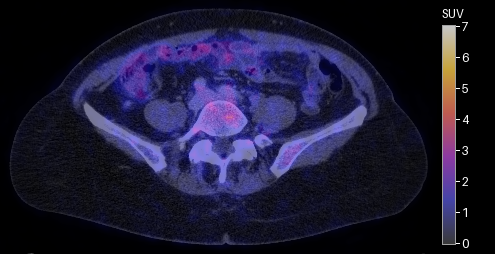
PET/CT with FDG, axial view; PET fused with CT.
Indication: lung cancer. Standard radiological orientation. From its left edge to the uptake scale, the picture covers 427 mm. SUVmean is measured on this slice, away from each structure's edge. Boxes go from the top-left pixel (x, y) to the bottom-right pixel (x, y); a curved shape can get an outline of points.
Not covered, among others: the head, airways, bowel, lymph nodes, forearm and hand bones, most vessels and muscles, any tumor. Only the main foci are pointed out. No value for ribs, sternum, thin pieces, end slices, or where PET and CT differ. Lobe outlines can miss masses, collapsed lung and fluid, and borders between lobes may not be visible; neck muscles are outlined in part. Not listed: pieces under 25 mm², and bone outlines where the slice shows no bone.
Level of the iliac crests.
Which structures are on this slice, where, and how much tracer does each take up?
| Structure | Location | Uptake |
|---|---|---|
| left iliac artery | (220, 85) to (245, 101) | - |
| right common iliac artery | (194, 77) to (205, 90) | - |
| left common iliac vein | (203, 89) to (234, 101) | - |
| right common iliac vein | (189, 93) to (203, 111) | - |
| left deep back muscles | (230, 163) to (268, 193) | SUVmean about 0.9 |
| right deep back muscles | (169, 157) to (217, 193) | SUVmean about 0.8 |
| left gluteus medius | (295, 130) to (354, 167) | SUVmean about 0.8 |
| right gluteus medius | outline (95, 128) (125, 140) (140, 154) (140, 159) (129, 158) (104, 142) (93, 132) | - |
| left psoas | (250, 96) to (294, 129) | SUVmean about 1.0 |
| right psoas | (146, 100) to (186, 130) | SUVmean about 1.0 |
| left ilium | outline (358, 105) (366, 108) (362, 124) (313, 141) (295, 156) (282, 175) (277, 178) (273, 175) (270, 166) (284, 143) (325, 130) (348, 116) | SUVmean about 1.6 |
| right ilium | outline (84, 102) (127, 133) (160, 146) (165, 167) (156, 172) (129, 142) (93, 124) (86, 115) | SUVmean about 1.2 |
| sacrum | (238, 134) to (271, 152) and (178, 142) to (185, 149) | - |
| vertebra | (183, 100) to (246, 138) and (195, 146) to (219, 162) and (235, 146) to (251, 159) and (220, 160) to (226, 181) | SUVmean about 2.1 |